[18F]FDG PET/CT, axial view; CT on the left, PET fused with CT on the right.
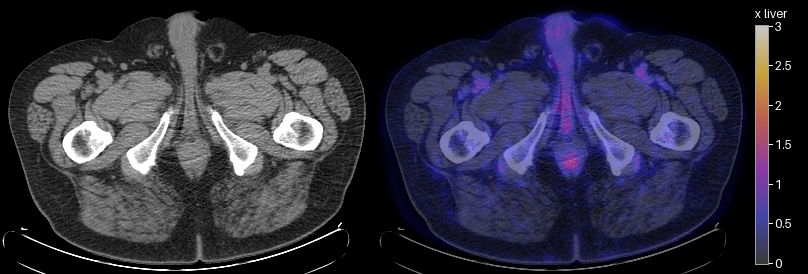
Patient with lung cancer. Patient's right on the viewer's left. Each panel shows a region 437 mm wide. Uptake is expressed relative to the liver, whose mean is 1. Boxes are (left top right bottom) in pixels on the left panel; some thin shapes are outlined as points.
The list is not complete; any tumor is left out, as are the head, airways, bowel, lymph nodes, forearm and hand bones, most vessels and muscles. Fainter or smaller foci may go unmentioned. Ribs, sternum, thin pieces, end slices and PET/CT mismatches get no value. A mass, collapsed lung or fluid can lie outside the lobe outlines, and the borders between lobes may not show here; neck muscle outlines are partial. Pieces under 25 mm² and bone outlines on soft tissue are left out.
The slice passes through the pelvis.
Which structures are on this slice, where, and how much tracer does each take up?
The left gluteus maximus is at (214 163 308 235), mean uptake 0.2 times the liver's. Right gluteus maximus, (76 177 177 240), mean uptake 0.2 times the liver's. Left inferior pubic (ischiopubic) ramus and ischium, outline 209,110 215,111 233,134 255,146 256,154 242,174 235,172 229,148 212,121, mean uptake 0.5 times the liver's. The right inferior pubic (ischiopubic) ramus and ischium are at outline 167,112 168,123 156,146 152,164 142,173 131,165 127,152 149,137, mean uptake 0.5 times the liver's. Left femur, (274 112 322 150), mean uptake 0.4 times the liver's. Right femur (62 121 111 163): mean uptake 0.4 times the liver's.